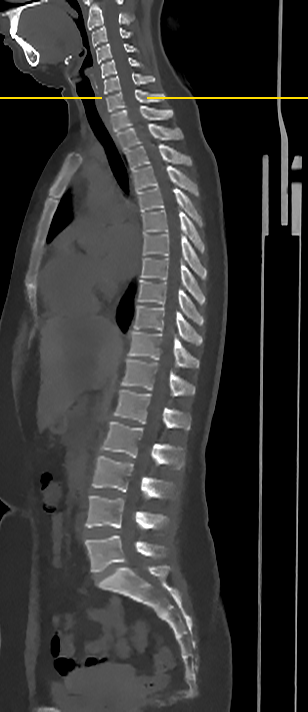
Sagittal CT along the spine; the yellow line, broken over the vertebra, marks the level of the next picture.
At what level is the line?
The line crosses the C7 vertebral body.
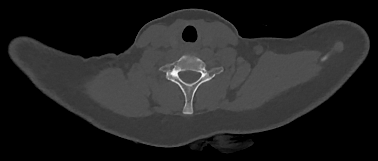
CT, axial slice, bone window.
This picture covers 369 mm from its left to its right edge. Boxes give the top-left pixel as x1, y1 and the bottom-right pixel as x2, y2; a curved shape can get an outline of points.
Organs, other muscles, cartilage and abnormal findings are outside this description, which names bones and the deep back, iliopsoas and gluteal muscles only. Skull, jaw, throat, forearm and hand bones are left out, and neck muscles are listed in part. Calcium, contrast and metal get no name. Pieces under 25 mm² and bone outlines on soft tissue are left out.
Structures:
- C7 vertebra: outline 184,54 197,55 204,63 223,69 209,82 198,86 192,98 191,113 183,113 183,92 166,79 166,74 175,74 184,84 194,84 203,75 197,71 175,71 172,65 161,70
- Left clavicle: x1=310 y1=43 x2=335 y2=62
- Left deep back muscles (part): x1=195 y1=82 x2=224 y2=108
- Right deep back muscles (part): x1=154 y1=84 x2=181 y2=108